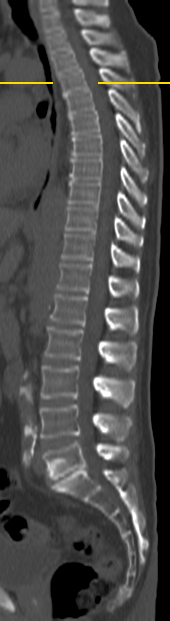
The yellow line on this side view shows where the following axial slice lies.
Level: T4.
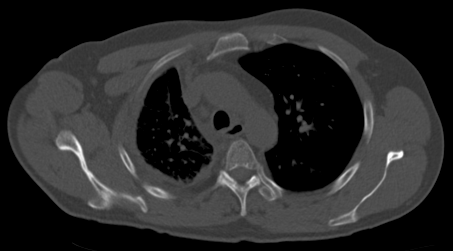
Transverse CT slice, bone window.
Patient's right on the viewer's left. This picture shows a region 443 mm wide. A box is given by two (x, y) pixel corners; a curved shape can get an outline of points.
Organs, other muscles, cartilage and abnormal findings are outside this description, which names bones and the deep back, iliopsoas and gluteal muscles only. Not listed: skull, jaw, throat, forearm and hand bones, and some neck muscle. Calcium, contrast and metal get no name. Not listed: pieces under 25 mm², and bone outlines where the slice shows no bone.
Anatomy:
- T4 vertebra: (226, 139)-(257, 169) and outline (223, 179) (233, 181) (240, 186) (257, 183) (245, 195) (245, 214) (241, 215) (240, 199) (227, 185) (223, 185)
- Part of T5: (258, 186)-(274, 200) and (246, 175)-(259, 183) and (224, 173)-(233, 180)
- Left 3rd rib: (322, 48)-(348, 72)
- Left 4th rib: (364, 101)-(372, 139)
- Left 5th rib: (328, 163)-(357, 192) and (258, 166)-(282, 196)
- Right 2nd rib: (144, 48)-(182, 82)
- Right 3rd rib: (119, 148)-(137, 175)
- Right 4th rib: (144, 186)-(174, 197)
- Right 5th rib: (209, 181)-(218, 190)
- Sternum: (208, 33)-(248, 60)
- Left scapula: outline (391, 150) (401, 150) (403, 155) (388, 165) (382, 182) (359, 205) (358, 217) (353, 221) (329, 224) (331, 218) (351, 210) (375, 187) (384, 173) (386, 156)
- Right scapula: outline (63, 129) (74, 133) (88, 166) (105, 185) (113, 191) (141, 195) (146, 210) (121, 197) (102, 208) (89, 205) (88, 200) (95, 193) (77, 158) (56, 145) (55, 139)
- Left deep back muscles: (248, 193)-(277, 215)
- Right deep back muscles: (201, 192)-(237, 217)